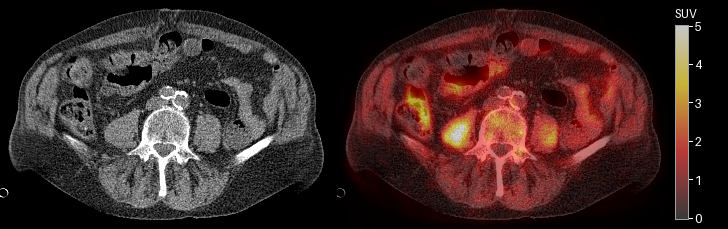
PET/CT with FDG, axial view; CT on the left, PET fused with CT on the right.
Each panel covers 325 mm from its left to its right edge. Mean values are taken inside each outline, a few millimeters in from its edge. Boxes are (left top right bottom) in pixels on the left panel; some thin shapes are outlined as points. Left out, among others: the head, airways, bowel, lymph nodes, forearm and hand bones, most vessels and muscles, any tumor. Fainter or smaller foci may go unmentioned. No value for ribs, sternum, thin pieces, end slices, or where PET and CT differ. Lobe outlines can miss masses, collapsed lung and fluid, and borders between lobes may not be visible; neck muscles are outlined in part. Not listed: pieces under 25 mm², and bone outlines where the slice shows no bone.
Level of the iliac crests.
Anatomy and uptake:
Left common iliac artery: (174 91 190 109); mean SUV 1.5
Right common iliac artery: (158 87 174 100)
Right common iliac vein: (149 101 154 106)
Left paraspinal muscles: (169 164 225 207); mean SUV 1.0
Right paraspinal muscles: (100 161 157 204); mean SUV 1.0
Left psoas muscle: (195 116 219 151); mean SUV 2.3
Right psoas muscle: (106 111 139 147)
Left iliac bone: outline 268,136 273,136 273,138 267,146 245,160 235,163 235,156 238,153
Right iliac bone: (64 135 86 151)
Vertebra: outline 167,107 182,113 188,121 186,146 197,158 187,158 180,163 176,155 167,158 163,167 165,195 160,195 157,156 149,154 144,160 129,153 140,144 146,119 154,111; mean SUV 2.3
Focal uptake in the right psoas muscle, at (111 124 129 143): peak above the display maximum of SUV 5.